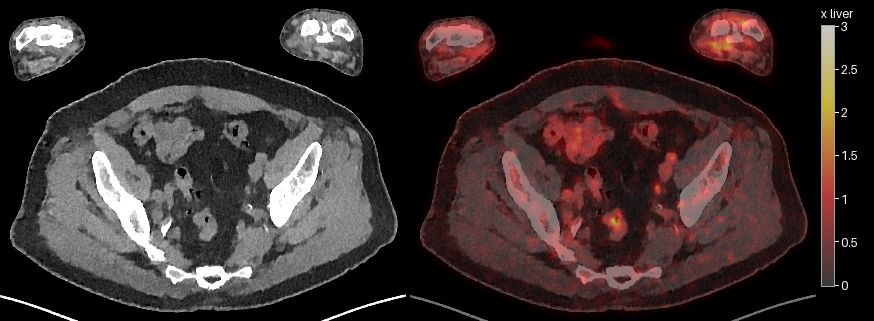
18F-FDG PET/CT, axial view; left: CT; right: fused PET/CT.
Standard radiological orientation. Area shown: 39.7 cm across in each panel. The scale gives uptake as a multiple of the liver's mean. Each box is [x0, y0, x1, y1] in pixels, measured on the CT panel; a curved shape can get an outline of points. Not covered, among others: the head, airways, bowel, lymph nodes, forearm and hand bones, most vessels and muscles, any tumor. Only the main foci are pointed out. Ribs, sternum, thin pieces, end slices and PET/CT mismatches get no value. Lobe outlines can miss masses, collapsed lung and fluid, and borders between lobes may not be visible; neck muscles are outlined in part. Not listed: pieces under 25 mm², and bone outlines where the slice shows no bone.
The slice passes through the pelvis.
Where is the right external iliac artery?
At [153, 190, 161, 200].
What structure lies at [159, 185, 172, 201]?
Right iliac vein.
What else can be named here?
Right iliac bone: outline 94,152 101,152 107,158 119,185 141,203 149,226 150,242 161,253 161,259 151,259 145,247 128,236 117,213 100,196 93,169; about 0.5 x liver
Right gluteus medius: outline 59,155 69,156 77,191 90,209 126,241 124,246 108,243 84,229 65,226 48,215 50,165; about 0.2 x liver
Right gluteus maximus: outline 44,216 139,267 160,273 171,289 166,294 144,291 67,260 45,241 41,231; about 0.2 x liver
Right iliopsoas muscle: [95, 135, 149, 197]; about 0.2 x liver
Left iliac bone: [269, 143, 322, 226]; about 0.4 x liver
Left gluteus medius: [287, 147, 361, 241]; about 0.3 x liver
Left gluteus minimus: outline 330,144 341,147 331,177 311,204 299,211 299,201 318,178 322,155; about 0.3 x liver
Sacrum: [166, 267, 251, 289]; about 0.4 x liver
Right gluteus minimus: outline 78,150 86,152 95,187 117,216 117,224 101,214 79,183 75,163; about 0.2 x liver
Left iliopsoas muscle: [262, 124, 317, 183]; about 0.2 x liver
Left gluteus maximus: outline 361,210 368,216 369,229 357,243 266,288 253,286 253,276 268,264; about 0.3 x liver
Left external iliac artery: [256, 152, 266, 161]
Left external iliac vein: [248, 159, 261, 180]